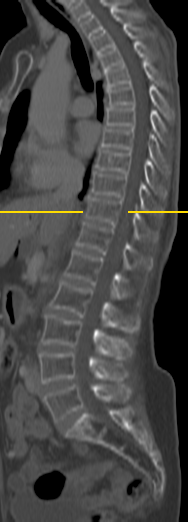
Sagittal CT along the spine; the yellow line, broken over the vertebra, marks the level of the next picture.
The line crosses the T11 vertebral body.
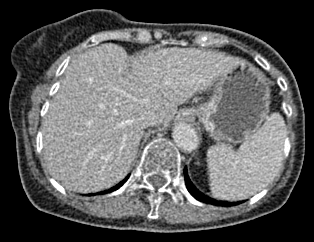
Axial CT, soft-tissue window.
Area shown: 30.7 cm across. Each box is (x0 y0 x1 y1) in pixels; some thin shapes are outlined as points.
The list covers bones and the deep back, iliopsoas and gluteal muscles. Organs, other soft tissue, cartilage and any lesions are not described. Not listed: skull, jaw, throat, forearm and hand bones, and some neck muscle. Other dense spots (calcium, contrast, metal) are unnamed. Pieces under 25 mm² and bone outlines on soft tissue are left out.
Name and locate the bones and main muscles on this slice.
Structures:
- Part of T10: (148 195 162 218)
- T11 vertebra: (128 139 182 203)
- Left 6th rib: (256 56 269 69)
- Left 7th rib: (277 78 285 89)
- Left 8th rib: (283 104 290 115)
- Left 9th rib: (285 139 289 155)
- Left 10th rib: (250 190 265 203)
- Left 11th rib: (179 180 202 205)
- Right 5th rib: (86 38 93 43)
- Right 6th rib: (56 59 67 75)
- Right 7th rib: (49 84 58 93)
- Right 8th rib: (42 102 47 115)
- Right 9th rib: (37 133 41 152)
- Right 10th rib: (51 179 65 194)
- Right 11th rib: (111 178 134 194)
- Left deep back muscles: (160 199 212 221)
- Right deep back muscles: (93 196 147 215)